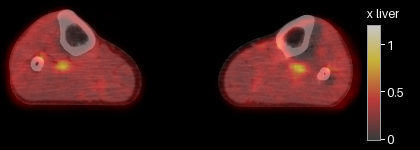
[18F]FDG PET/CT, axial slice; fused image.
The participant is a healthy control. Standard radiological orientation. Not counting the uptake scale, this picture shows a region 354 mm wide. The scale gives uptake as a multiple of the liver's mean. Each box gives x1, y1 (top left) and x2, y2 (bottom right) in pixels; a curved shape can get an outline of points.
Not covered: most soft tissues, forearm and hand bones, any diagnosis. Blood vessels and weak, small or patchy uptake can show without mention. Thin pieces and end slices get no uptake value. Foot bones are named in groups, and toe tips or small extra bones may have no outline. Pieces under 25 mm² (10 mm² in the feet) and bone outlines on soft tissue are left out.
The slice passes through the lower legs.
Outlined structures:
- Left fibula: x1=318 y1=68 x2=329 y2=79
- Right fibula: x1=31 y1=56 x2=43 y2=70
- Left tibia: x1=276 y1=15 x2=314 y2=57; about 0.2 x liver
- Right tibia: x1=58 y1=10 x2=94 y2=55; about 0.1 x liver